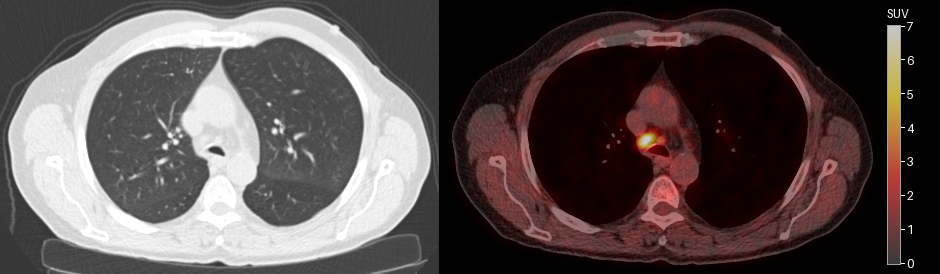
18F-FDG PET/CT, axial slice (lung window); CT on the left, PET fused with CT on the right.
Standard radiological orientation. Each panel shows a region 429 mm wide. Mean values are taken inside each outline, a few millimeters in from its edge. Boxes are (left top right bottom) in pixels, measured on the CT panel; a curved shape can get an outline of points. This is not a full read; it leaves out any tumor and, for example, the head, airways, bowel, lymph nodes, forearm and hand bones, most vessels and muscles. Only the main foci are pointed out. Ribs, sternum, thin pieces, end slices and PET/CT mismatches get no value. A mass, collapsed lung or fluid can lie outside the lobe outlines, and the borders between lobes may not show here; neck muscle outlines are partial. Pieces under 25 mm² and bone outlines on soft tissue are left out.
Thoracic level.
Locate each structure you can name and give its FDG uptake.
The left lower lobe is at (242 172 338 226), SUVmean about 0.3. Right lower lobe outline 207,178 192,206 178,217 150,223 128,214: SUVmean about 0.4. The left upper lobe is at (222 38 363 194), SUVmean about 0.3. Right upper lobe, (85 47 220 212), SUVmean about 0.3. Aorta (194 85 235 126) and (227 152 255 186): SUVmean about 1.2. Left deep back muscles, (225 224 263 248), SUVmean about 0.9. The right deep back muscles are at (179 222 213 246), SUVmean about 0.9. Left scapula at outline 386,159 393,163 392,168 378,178 371,202 351,220 345,236 338,238 338,234 345,228 348,220 368,203 374,190 372,183 382,161. Right scapula at outline 51,156 58,156 62,160 62,181 66,192 80,206 90,224 106,233 106,239 83,233 82,231 87,225 86,218 78,206 65,194 61,185 60,171 47,163 47,158. Sternum: (204 31 239 45). The vertebrae (parts of two levels) are at (197 176 240 228) and (216 236 223 243), SUVmean about 1.9. Right ribs: (130 44 149 55) and outline 79,132 83,132 87,160 92,172 93,188 96,192 91,188 90,182 85,177 84,168 80,164 and outline 110,209 118,210 151,229 156,229 142,232 130,228 126,224 120,223 111,214. Left ribs: outline 330,56 346,65 355,76 366,99 364,107 356,88 and outline 364,159 366,163 360,181 346,201 336,209 341,203 342,193 347,188 348,182.
A focus of increased uptake lies in the chest, near the midline, next to the right upper lobe, at (193 130 219 149); peak over SUV 7, where the scale ends.